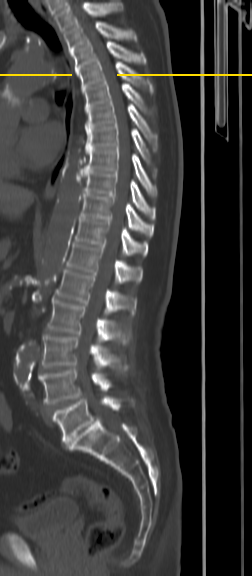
Sagittal CT along the spine; the yellow line, broken over the vertebra, marks the level of the next picture.
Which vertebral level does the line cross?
Level: T4.
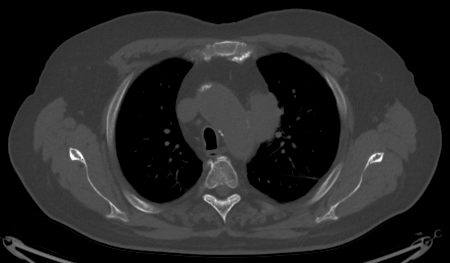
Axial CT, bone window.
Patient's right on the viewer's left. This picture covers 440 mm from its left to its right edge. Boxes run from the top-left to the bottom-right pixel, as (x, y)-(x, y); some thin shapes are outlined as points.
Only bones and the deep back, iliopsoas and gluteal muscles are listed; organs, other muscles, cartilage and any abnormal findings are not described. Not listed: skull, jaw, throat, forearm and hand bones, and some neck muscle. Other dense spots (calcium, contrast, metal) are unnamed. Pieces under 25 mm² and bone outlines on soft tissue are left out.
[{"structure": "T4 vertebra", "location": "(205, 157)-(237, 188) and (203, 194)-(240, 218)"}, {"structure": "left 3rd rib", "location": "(327, 76)-(346, 118)"}, {"structure": "left 4th rib", "location": "outline (338, 168) (334, 181) (325, 193) (314, 202) (305, 205)"}, {"structure": "right 3rd rib", "location": "outline (127, 79) (115, 115) (110, 150) (107, 141) (107, 115) (116, 93)"}, {"structure": "right 4th rib", "location": "(126, 194)-(161, 213)"}, {"structure": "sternum", "location": "(205, 41)-(247, 61)"}, {"structure": "left scapula", "location": "outline (376, 152) (382, 153) (382, 159) (365, 169) (356, 190) (336, 207) (337, 217) (317, 221) (318, 216) (324, 214) (356, 187) (368, 158)"}, {"structure": "right scapula", "location": "outline (70, 148) (81, 152) (91, 182) (101, 194) (125, 213) (126, 220) (107, 216) (110, 211) (109, 203) (90, 184) (85, 166) (80, 161) (70, 158)"}, {"structure": "left deep back muscles", "location": "(229, 205)-(264, 228)"}, {"structure": "right deep back muscles", "location": "(181, 206)-(218, 228)"}]